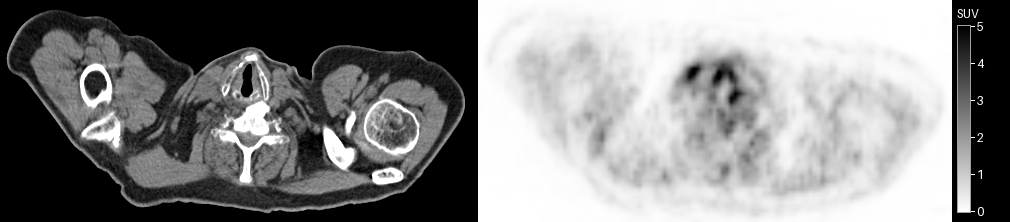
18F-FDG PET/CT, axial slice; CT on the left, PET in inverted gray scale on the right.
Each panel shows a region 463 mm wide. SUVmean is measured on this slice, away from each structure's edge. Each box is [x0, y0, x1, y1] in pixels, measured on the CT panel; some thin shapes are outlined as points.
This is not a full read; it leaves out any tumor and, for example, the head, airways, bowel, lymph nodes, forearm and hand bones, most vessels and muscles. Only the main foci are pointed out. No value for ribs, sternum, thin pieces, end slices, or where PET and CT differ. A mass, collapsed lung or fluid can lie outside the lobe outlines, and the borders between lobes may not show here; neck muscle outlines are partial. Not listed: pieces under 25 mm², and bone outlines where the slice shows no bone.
Lower neck.
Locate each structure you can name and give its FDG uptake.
Anatomy and uptake:
- Left deep back muscles (part): [254, 148, 279, 179]; SUVmean about 2.0
- Right deep back muscles (part): [206, 145, 236, 171]; SUVmean about 1.2
- Left clavicle: [323, 127, 356, 168]; SUVmean about 1.2
- Right clavicle: [113, 124, 120, 147]
- Left humerus: [364, 99, 418, 154]; SUVmean about 0.6
- Right humerus: [80, 63, 111, 108]; SUVmean about 0.6
- Left scapula: [373, 168, 402, 184] and [353, 141, 374, 153] and [345, 113, 354, 134]; SUVmean about 0.5
- Right scapula: [82, 110, 118, 141]; SUVmean about 1.0
- Cervical vertebrae (parts of two levels): [221, 102, 280, 133] and outline 215,128 236,135 239,144 245,148 253,148 268,135 285,135 288,141 273,144 263,142 254,148 248,165 251,179 241,181 245,152 236,141 221,139 212,133; SUVmean about 2.5
There is a focus of increased uptake in the lower neck, near the midline, in front of the spine (peak over SUV 5, where the scale ends), at [236, 67, 255, 83]. A focus of increased uptake lies in the lower neck, right of the midline, in front of the spine, at [210, 67, 221, 79]; peak over SUV 5, where the scale ends. There is a focus of increased uptake in the lower neck, near the midline, next to the spine (peak over SUV 5, where the scale ends), at [252, 90, 262, 103].